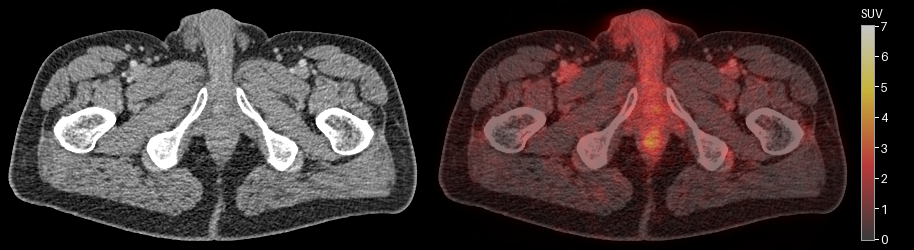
FDG PET/CT, axial slice; CT on the left, PET fused with CT on the right.
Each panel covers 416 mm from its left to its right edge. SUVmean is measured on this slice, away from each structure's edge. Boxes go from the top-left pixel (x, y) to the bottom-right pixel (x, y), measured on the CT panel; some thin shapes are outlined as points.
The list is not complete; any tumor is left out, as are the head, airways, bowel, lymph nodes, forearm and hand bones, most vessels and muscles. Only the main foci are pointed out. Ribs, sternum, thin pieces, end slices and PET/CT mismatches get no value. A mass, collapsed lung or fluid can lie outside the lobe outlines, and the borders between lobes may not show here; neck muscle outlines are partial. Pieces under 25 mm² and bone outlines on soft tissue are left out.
Pelvis.
Left gluteus maximus, (239, 150) to (389, 214), SUVmean 0.5. The right gluteus maximus is at (42, 150) to (198, 212), SUVmean 0.6. Left iliopsoas, (315, 81) to (337, 106), SUVmean 0.9. Right iliopsoas (95, 79) to (120, 104): SUVmean 1.0. Left inferior pubic (ischiopubic) ramus and ischium, outline (236, 88) (243, 91) (269, 130) (294, 142) (297, 151) (285, 169) (276, 169) (270, 163) (269, 148) (239, 106), SUVmean 0.9. The right inferior pubic (ischiopubic) ramus and ischium are at outline (203, 88) (206, 88) (205, 104) (178, 142) (175, 163) (165, 169) (156, 166) (147, 152) (150, 139) (178, 127) (189, 115), SUVmean 1.0. Left femur (316, 108) to (372, 154): SUVmean 0.6. Right femur, (54, 107) to (115, 152), SUVmean 0.7.